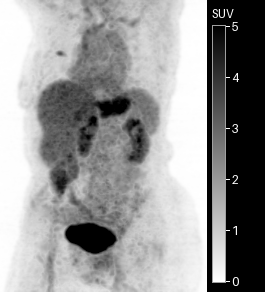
FDG PET of the trunk, maximum intensity projection, seen from 35° left of the front (left anterior oblique), shoulders to thighs, in inverted gray scale.
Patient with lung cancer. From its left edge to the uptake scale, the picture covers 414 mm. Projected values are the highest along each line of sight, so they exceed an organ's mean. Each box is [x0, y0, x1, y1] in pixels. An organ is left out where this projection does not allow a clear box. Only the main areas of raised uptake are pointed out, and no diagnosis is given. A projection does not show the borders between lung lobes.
Liver, [34, 79, 102, 172], projected value about SUV 3.2. Spleen, [118, 88, 160, 136], projected value about SUV 2.5. Right kidney [74, 112, 102, 157]: peak over SUV 5, where the scale ends. Left kidney, [118, 116, 151, 166], peak over SUV 5, where the scale ends. Urinary bladder [63, 222, 118, 255]: peak over SUV 5, where the scale ends.
Further areas of uptake project over the abdomen or pelvis at [55, 176, 64, 189]; peak SUV 4.7 in this picture.